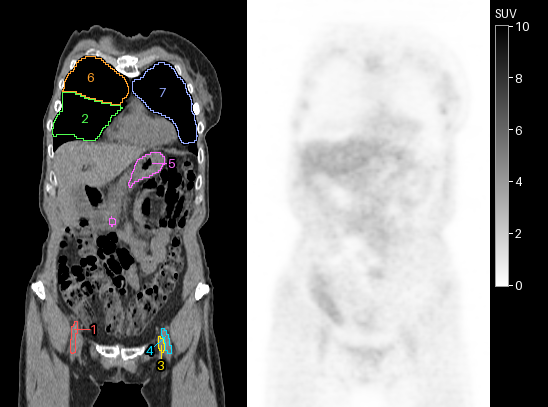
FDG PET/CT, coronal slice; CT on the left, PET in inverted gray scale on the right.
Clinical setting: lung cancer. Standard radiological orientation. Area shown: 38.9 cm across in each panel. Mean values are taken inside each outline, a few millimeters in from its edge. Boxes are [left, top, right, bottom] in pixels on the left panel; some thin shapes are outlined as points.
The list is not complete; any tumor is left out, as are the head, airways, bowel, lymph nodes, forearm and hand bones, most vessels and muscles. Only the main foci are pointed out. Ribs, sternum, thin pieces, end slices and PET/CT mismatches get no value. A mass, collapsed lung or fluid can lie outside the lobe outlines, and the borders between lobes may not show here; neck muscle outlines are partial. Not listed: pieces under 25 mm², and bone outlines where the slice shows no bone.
The plane lies in the front part of the trunk.
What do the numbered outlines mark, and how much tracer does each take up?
1: right external iliac or femoral artery
2: right middle lobe, SUVmean 0.4
3: left femoral vein
4: left external iliac or femoral artery
5: stomach, SUVmean 1.7
6: right upper lobe, SUVmean 0.4
7: left upper lobe, SUVmean 0.4
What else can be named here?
Gallbladder: [76, 191, 85, 203]
Liver: [54, 141, 145, 224]; SUVmean 2.3
Left lower lobe: [188, 141, 196, 151]
Right lower lobe: [53, 135, 75, 149]
Pancreas: [118, 171, 130, 200]
Myocardium: [151, 118, 177, 143]
Left ventricle: [158, 122, 173, 140]; SUVmean 1.2
Right ventricle: [113, 101, 160, 145]; SUVmean 1.6
Right external iliac or femoral vein: [76, 332, 82, 350]
Left iliopsoas: [170, 294, 195, 352]; SUVmean 0.8
Right iliopsoas: [45, 300, 70, 350]; SUVmean 0.8
Left pubic bone near the pubic tubercle: [121, 347, 143, 359]; SUVmean 1.9
Left ilium: [195, 281, 208, 299]; SUVmean 1.2
Right pubic bone near the pubic tubercle: [96, 345, 117, 357]; SUVmean 1.8
Right ilium: [31, 281, 44, 299]; SUVmean 1.0
Sternum: [116, 56, 137, 76]
Right ribs: [86, 51, 91, 53] and [70, 60, 75, 68] and [59, 81, 63, 89] and [55, 101, 61, 112] and [47, 120, 51, 130] and [48, 146, 52, 157] and [50, 171, 56, 183] and [46, 186, 48, 190]
Left ribs: [174, 66, 182, 74] and [187, 84, 191, 93] and [193, 103, 197, 113] and [197, 124, 202, 134] and [198, 148, 202, 162] and [196, 174, 200, 187]